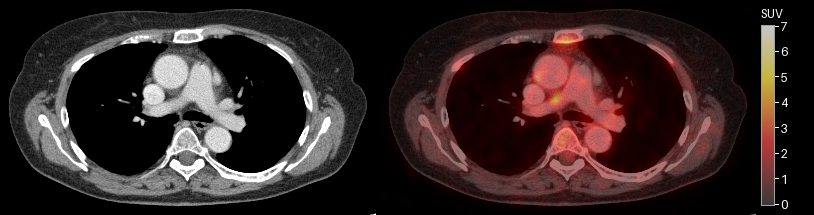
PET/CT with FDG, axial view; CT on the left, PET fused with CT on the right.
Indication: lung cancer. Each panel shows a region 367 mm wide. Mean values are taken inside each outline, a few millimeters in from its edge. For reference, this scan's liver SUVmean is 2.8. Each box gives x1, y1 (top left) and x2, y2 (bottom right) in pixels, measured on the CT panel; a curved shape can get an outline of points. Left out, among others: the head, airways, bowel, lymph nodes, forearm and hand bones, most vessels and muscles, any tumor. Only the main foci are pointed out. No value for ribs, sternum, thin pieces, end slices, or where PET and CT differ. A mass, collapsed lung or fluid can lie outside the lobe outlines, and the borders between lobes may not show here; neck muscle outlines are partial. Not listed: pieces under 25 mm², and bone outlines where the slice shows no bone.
Thoracic level.
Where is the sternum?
At x1=174 y1=29 x2=202 y2=42.
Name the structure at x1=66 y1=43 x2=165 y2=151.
Right upper lobe, SUVmean 0.4, well below the liver.
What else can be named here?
Right lower lobe: x1=85 y1=127 x2=173 y2=174; SUVmean 0.5, well below the liver
Left lower lobe: x1=217 y1=134 x2=293 y2=173; SUVmean 0.5, well below the liver
Left deep back muscles: x1=192 y1=171 x2=225 y2=190; SUVmean 0.9
Left ribs: x1=268 y1=44 x2=290 y2=60 and x1=303 y1=90 x2=312 y2=109 and x1=300 y1=126 x2=308 y2=143 and outline 204,149 222,166 243,174 258,174 283,161 285,163 273,176 258,182 232,179 221,175 204,158
Right deep back muscles: x1=149 y1=171 x2=182 y2=190; SUVmean 0.8
Vertebrae (parts of two levels): x1=169 y1=127 x2=202 y2=154 and x1=194 y1=158 x2=202 y2=163 and x1=169 y1=163 x2=204 y2=179; SUVmean 2.8
Right scapula: x1=38 y1=114 x2=85 y2=168
Right ribs: x1=125 y1=37 x2=134 y2=42 and x1=72 y1=54 x2=93 y2=69 and x1=62 y1=107 x2=67 y2=125 and x1=71 y1=141 x2=84 y2=162 and x1=140 y1=149 x2=171 y2=178
Left upper lobe: x1=200 y1=35 x2=305 y2=142; SUVmean 0.5, well below the liver
Pulmonary artery: outline 196,63 204,63 210,70 215,99 232,115 242,118 239,128 232,128 209,116 195,100 164,113 152,111 182,91; SUVmean 2.0, below the liver
Aorta: x1=154 y1=55 x2=187 y2=88 and x1=205 y1=126 x2=231 y2=153; SUVmean 2.0, below the liver
Left scapula: x1=287 y1=117 x2=330 y2=169